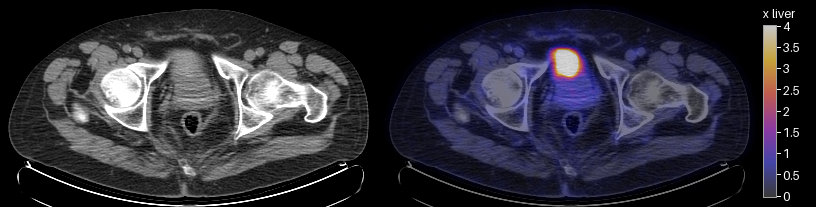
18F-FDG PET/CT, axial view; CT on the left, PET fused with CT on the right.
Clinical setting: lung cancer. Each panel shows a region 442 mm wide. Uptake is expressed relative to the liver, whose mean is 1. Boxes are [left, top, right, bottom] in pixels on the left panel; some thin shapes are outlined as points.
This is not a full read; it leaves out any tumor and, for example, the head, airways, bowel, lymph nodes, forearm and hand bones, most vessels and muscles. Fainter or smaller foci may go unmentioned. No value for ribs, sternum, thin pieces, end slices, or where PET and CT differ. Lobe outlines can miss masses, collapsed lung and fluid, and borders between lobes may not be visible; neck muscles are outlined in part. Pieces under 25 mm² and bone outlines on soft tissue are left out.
Pelvis.
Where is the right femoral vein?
At [132, 47, 142, 56].
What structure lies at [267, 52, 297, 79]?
Left iliopsoas muscle, about 0.3 x liver.
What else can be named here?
Right gluteus maximus: outline 61,122 70,123 100,139 155,157 166,164 167,172 161,177 144,175 78,151 61,135 58,128; about 0.3 x liver
Right external iliac or femoral artery: [123, 45, 130, 52]
Right iliac bone, acetabulum and superior pubic ramus: [106, 62, 166, 130]; about 0.3 x liver
Coccyx or lowest sacrum: [183, 166, 194, 174]
Left femur: [246, 71, 326, 121]; about 0.1 x liver
Right gluteus minimus: [73, 76, 84, 99]
Left femoral artery: [256, 48, 264, 56]
Left femoral vein: [244, 50, 255, 61]
Right iliopsoas muscle: [91, 46, 122, 64]; about 0.4 x liver
Right gluteus medius: [48, 81, 77, 118]; about 0.3 x liver
Bladder: [171, 50, 209, 86]; peak above the display maximum of 4 x liver
Right femur: [100, 68, 140, 107] and [79, 113, 84, 119]; about 0.2 x liver
Left pelvic bone around the acetabulum: outline 214,56 247,71 249,75 242,83 241,93 251,103 269,111 272,116 256,129 237,138 240,117 237,89 232,80 220,74; about 0.3 x liver
Left gluteus maximus: outline 324,130 329,132 330,138 318,150 271,160 232,175 219,178 207,176 207,170 211,166 242,149 282,138 308,136; about 0.2 x liver